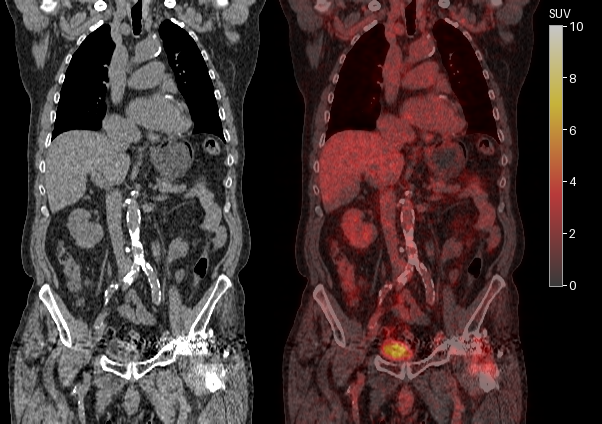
FDG PET/CT, coronal reformat; CT on the left, PET fused with CT on the right.
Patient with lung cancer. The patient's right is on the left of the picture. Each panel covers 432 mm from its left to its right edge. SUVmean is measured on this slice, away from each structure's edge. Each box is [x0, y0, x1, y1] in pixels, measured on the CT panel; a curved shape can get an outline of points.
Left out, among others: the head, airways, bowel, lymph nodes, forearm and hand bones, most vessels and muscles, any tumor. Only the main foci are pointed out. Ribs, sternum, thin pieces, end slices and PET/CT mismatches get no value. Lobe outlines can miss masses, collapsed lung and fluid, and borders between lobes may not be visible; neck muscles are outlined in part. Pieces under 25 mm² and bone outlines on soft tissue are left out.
The plane lies in the middle of the trunk.
[{"structure": "left adrenal gland", "location": "[152, 195, 163, 200]"}, {"structure": "urinary bladder", "location": "[106, 341, 140, 363]", "uptake": "peak SUV 7.0 in this picture"}, {"structure": "right kidney", "location": "[67, 208, 102, 249]", "uptake": "SUVmean 2.7"}, {"structure": "liver", "location": "[45, 129, 129, 213]", "uptake": "SUVmean 2.6"}, {"structure": "left lower lobe", "location": "outline 194,128 221,128 224,140 215,132 209,132 208,130 197,130 196,132 194,132"}, {"structure": "right lower lobe", "location": "outline 67,122 83,122 84,124 97,126 97,128 66,128 57,132 52,138 54,126 66,124"}, {"structure": "right middle lobe", "location": "[54, 92, 105, 127]", "uptake": "SUVmean 0.6"}, {"structure": "left upper lobe", "location": "[159, 21, 220, 127]", "uptake": "SUVmean 0.7"}, {"structure": "right upper lobe", "location": "[60, 24, 114, 97]", "uptake": "SUVmean 0.6"}, {"structure": "pancreas", "location": "[156, 178, 185, 194]", "uptake": "SUVmean 1.7"}, {"structure": "stomach", "location": "[150, 141, 191, 177]", "uptake": "SUVmean 1.1"}, {"structure": "left thyroid lobe", "location": "[142, 0, 149, 18]"}, {"structure": "right thyroid lobe", "location": "[126, 2, 130, 16]"}, {"structure": "myocardium", "location": "outline 177,99 184,103 191,123 180,134 164,134 162,129 176,128 181,123 180,113 173,104", "uptake": "SUVmean 1.7"}, {"structure": "left atrium", "location": "[128, 94, 170, 127]", "uptake": "SUVmean 2.2"}, {"structure": "right atrium", "location": "[106, 114, 135, 136]", "uptake": "SUVmean 2.1"}, {"structure": "left ventricle", "location": "[161, 105, 180, 128]", "uptake": "SUVmean 2.1"}, {"structure": "aorta", "location": "[126, 197, 142, 260] and [134, 39, 159, 63]", "uptake": "SUVmean 2.0"}, {"structure": "left iliac artery", "location": "[140, 261, 160, 303]", "uptake": "SUVmean 1.5"}, {"structure": "left external iliac or femoral artery", "location": "[162, 332, 168, 339]"}, {"structure": "right iliac artery", "location": "[123, 265, 138, 284] and [104, 283, 117, 301] and [94, 313, 103, 327]", "uptake": "SUVmean 2.0"}, {"structure": "left external iliac or femoral vein", "location": "[161, 338, 165, 344]"}, {"structure": "right external iliac or femoral vein", "location": "[92, 325, 103, 344]"}, {"structure": "right common iliac vein", "location": "[118, 266, 127, 280]"}, {"structure": "inferior vena cava", "location": "[106, 189, 128, 262] and [108, 131, 132, 149]", "uptake": "SUVmean 2.1"}, {"structure": "portal and splenic vein", "location": "[90, 173, 107, 187] and [152, 186, 156, 188]", "uptake": "SUVmean 1.7"}, {"structure": "pulmonary artery", "location": "[127, 62, 161, 87]", "uptake": "SUVmean 2.2"}, {"structure": "left gluteus medius", "location": "[224, 296, 233, 335]", "uptake": "SUVmean 0.8"}, {"structure": "right gluteus medius", "location": "[24, 332, 31, 344]"}, {"structure": "left gluteus minimus", "location": "[211, 302, 222, 335]", "uptake": "SUVmean 0.8"}, {"structure": "right gluteus minimus", "location": "[38, 306, 53, 342]", "uptake": "SUVmean 0.8"}, {"structure": "left iliopsoas", "location": "[169, 283, 213, 335] and [187, 364, 201, 393]", "uptake": "SUVmean 0.8"}, {"structure": "right iliopsoas", "location": "[56, 300, 90, 385]", "uptake": "SUVmean 0.8"}, {"structure": "left hip bone", "location": "outline 221,274 226,276 231,286 228,286 213,304 213,309 210,311 210,316 204,328 207,335 202,341 202,346 194,348 191,354 178,354 173,361 165,365 155,365 139,378 134,378 133,362 142,362 151,358 170,340 178,336 185,336 188,333 197,315 210,299 211,293 216,286 216,281", "uptake": "SUVmean 1.1"}, {"structure": "right ilium", "location": "outline 44,283 48,285 53,301 67,326 70,346 63,344 59,337 59,328 38,295", "uptake": "SUVmean 1.1"}, {"structure": "right pubic bone", "location": "[100, 355, 130, 378]", "uptake": "SUVmean 1.1"}, {"structure": "left clavicle", "location": "[164, 0, 174, 7]"}, {"structure": "right clavicle", "location": "[95, 0, 105, 10]", "uptake": "SUVmean 0.9"}, {"structure": "left femur", "location": "[201, 368, 224, 391]", "uptake": "SUVmean 1.5"}, {"structure": "left humerus", "location": "[216, 0, 226, 7]"}, {"structure": "right humerus", "location": "[41, 0, 55, 12]"}, {"structure": "right ribs", "location": "[89, 21, 102, 31] and [77, 36, 85, 44] and [65, 54, 70, 63] and [59, 75, 63, 83] and [54, 94, 58, 102] and [51, 111, 55, 121] and [45, 133, 50, 145] and [40, 161, 43, 172] and [38, 186, 43, 192]"}, {"structure": "left ribs", "location": "[170, 19, 182, 27] and [189, 32, 196, 40] and [202, 51, 207, 59] and [209, 71, 213, 78] and [214, 90, 219, 98] and [218, 109, 224, 119] and [223, 129, 229, 140] and [228, 156, 232, 164] and [226, 176, 231, 187]"}]